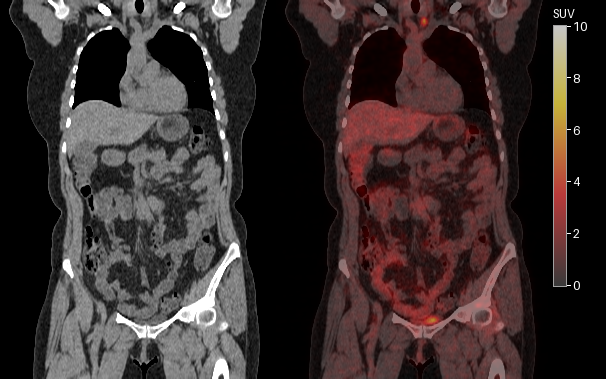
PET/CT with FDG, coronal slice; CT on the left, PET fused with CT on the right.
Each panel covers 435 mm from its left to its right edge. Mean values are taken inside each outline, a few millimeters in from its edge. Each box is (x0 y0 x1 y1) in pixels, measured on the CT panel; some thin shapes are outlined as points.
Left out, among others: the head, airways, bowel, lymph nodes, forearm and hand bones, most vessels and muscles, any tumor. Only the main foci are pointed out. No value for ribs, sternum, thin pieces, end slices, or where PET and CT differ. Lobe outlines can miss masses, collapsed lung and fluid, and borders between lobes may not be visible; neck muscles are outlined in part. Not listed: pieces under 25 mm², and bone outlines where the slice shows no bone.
The plane lies in the front part of the trunk.
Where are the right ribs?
At (100 26 110 31) and (87 32 93 40) and (77 47 82 55) and (73 66 76 72) and (71 81 74 87) and (68 96 72 106) and (66 118 69 125) and (62 141 65 151).
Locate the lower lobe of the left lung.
At (197 101 213 112).
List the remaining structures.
Left femur: (196 306 215 325) and (212 358 228 378) and (221 323 226 329); mean SUV 0.8
Bladder: (124 306 165 324); SUV up to 5.9 here
Right ventricular outflow tract where it becomes the main pulmonary artery: (146 58 158 80); mean SUV 1.0
Aorta: (127 43 145 83) and (138 189 147 205) and (143 212 152 226); mean SUV 1.1
Gallbladder: (73 141 97 155); mean SUV 2.0
Left gluteus medius: (229 259 243 312); mean SUV 0.9
Heart muscle: (149 75 186 112); mean SUV 0.9
Right clavicle: (98 4 110 16)
Left external iliac or femoral artery: (183 291 187 297)
Right pubis: outline 117,313 124,319 131,321 134,325 144,326 145,337 138,337 138,334 129,325 123,322 117,322; mean SUV 1.6
Left gluteus minimus: (218 270 229 314); mean SUV 0.9
Right external iliac or femoral vein: (101 306 105 322)
Liver: (66 99 162 157); mean SUV 2.0
Left humerus: (212 0 230 18); mean SUV 0.6
Portal or splenic vein: (142 152 154 158)
Left clavicle: (174 2 184 12)
Right external iliac or femoral artery: (97 300 102 310)
Left external iliac or femoral vein: (181 296 186 305)
Right iliopsoas muscle: (75 278 94 331); mean SUV 0.8
Left lobe of the thyroid: (141 2 150 16)
Right atrium: (118 71 135 106); mean SUV 0.8
Middle lobe of the right lung: (73 73 121 106); mean SUV 0.5
Pancreas: (127 144 147 164) and (150 148 166 160); mean SUV 0.9
Left iliac bone, acetabulum and pubis: outline 232,242 237,244 239,256 235,256 229,261 217,281 213,296 214,303 199,307 192,320 185,322 180,318 175,318 159,331 154,339 148,337 147,326 160,325 164,321 168,321 183,306 196,302 206,294 211,280 222,264; mean SUV 1.3
Stomach with its contents: (156 114 188 140); mean SUV 1.3
Left iliopsoas muscle: outline 223,253 225,253 224,258 213,277 210,278 203,294 190,301 188,293 193,281 198,280 210,270 and (204 332 215 350); mean SUV 1.0
Left ribs: (172 26 182 31) and (190 34 196 40) and (202 47 205 53) and (206 62 210 68) and (209 77 212 85) and (211 90 215 98) and (215 111 218 119) and (220 129 224 138) and (225 150 227 158)
Upper lobe of the right lung: (76 28 127 76); mean SUV 0.4
Left ventricle: (155 81 182 108); mean SUV 0.9
Right iliac bone: (62 259 72 277)
Right ventricle: (132 86 154 112); mean SUV 1.0
Right humerus: (47 0 67 18); mean SUV 0.6
Right lobe of the thyroid: (128 0 137 16)
Upper lobe of the left lung: (148 26 212 106); mean SUV 0.4
Increased uptake in or close to the bladder lies at (150 317 160 322); SUV up to 5.9 here.
Focal uptake in the lower neck or upper chest, near the midline, next to the left lobe of the thyroid, at (145 17 151 25): SUV up to 5.7 here.